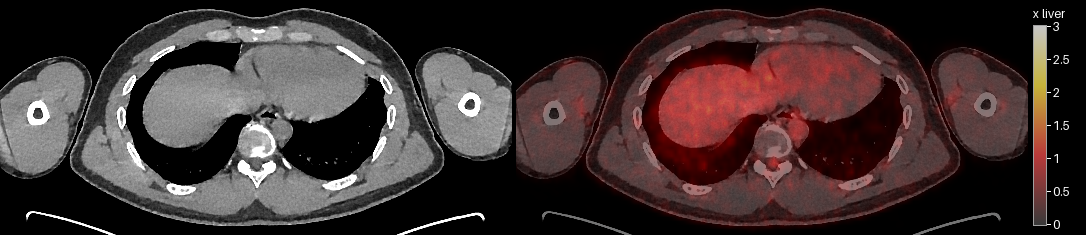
[18F]FDG PET/CT, axial view; CT on the left, PET fused with CT on the right.
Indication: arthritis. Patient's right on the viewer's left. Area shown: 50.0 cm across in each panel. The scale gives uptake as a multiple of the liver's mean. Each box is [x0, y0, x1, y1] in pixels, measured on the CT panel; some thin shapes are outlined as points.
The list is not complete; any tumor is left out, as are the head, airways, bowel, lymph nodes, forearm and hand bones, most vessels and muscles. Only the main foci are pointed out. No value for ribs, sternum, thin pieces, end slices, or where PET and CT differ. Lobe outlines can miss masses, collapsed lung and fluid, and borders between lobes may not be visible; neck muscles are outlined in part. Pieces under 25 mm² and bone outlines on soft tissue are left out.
Level of the lung bases and upper abdomen.
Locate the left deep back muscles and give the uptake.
At [261, 175, 319, 209]; mean uptake 0.2 times the liver's.
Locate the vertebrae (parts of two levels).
At [238, 160, 249, 168] and [262, 161, 275, 168] and [239, 168, 274, 187].
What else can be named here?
Right lower lobe: outline 147,71 158,73 140,103 140,124 156,145 170,151 183,151 183,155 194,154 208,145 230,118 241,122 248,120 238,131 234,150 225,164 208,179 186,185 170,182 159,176 136,151 127,127 126,111 133,85; mean uptake 0.4 times the liver's
Left ribs: [337, 46, 364, 63] and [380, 75, 391, 92] and [388, 106, 394, 128] and [372, 136, 385, 160] and [323, 175, 356, 189]
Sternum: [251, 30, 263, 39]
Right middle lobe: [149, 42, 238, 71]; mean uptake 0.2 times the liver's
Liver: [143, 63, 244, 147]; here 0.9 times the whole liver's mean
Myocardium: [281, 58, 364, 119]; mean uptake 0.6 times the liver's
Right ventricle: [255, 47, 339, 95]; mean uptake 0.7 times the liver's
Right humerus: [27, 100, 48, 125]; mean uptake 0.1 times the liver's
Left upper lobe: [355, 79, 386, 110]
Right ribs: [151, 46, 174, 60] and [123, 75, 136, 94] and [117, 107, 125, 128] and [127, 143, 143, 168] and [166, 184, 194, 194]
Inferior vena cava: [233, 94, 260, 121]; mean uptake 0.8 times the liver's
Left ventricle: [314, 66, 357, 102]; mean uptake 0.5 times the liver's
Right deep back muscles: [198, 175, 253, 208]; mean uptake 0.2 times the liver's
Left lower lobe: [284, 106, 386, 179]; mean uptake 0.3 times the liver's
Aorta: [272, 120, 292, 139]; mean uptake 0.8 times the liver's
Left humerus: [459, 92, 481, 116]; mean uptake 0.1 times the liver's